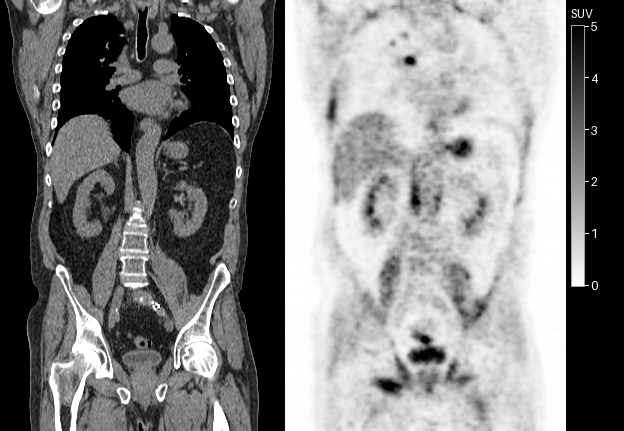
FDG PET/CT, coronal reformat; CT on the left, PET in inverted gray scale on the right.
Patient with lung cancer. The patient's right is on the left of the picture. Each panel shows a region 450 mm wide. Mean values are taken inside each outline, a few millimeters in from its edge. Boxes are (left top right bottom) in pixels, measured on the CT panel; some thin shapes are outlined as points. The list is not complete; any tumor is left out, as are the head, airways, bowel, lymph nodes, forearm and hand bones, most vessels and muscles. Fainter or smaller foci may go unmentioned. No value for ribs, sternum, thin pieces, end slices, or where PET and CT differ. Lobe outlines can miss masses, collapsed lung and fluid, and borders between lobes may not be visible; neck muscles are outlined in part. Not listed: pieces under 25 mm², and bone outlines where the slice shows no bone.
The plane lies in the middle of the trunk.
[{"structure": "left adrenal gland", "location": "(163 165 171 179)"}, {"structure": "right adrenal gland", "location": "(113 159 118 166)"}, {"structure": "urinary bladder", "location": "(122 349 160 366)", "uptake": "peak over SUV 5, where the scale ends"}, {"structure": "left kidney", "location": "(172 180 206 237)", "uptake": "SUVmean about 2.1"}, {"structure": "right kidney", "location": "(73 169 114 237)", "uptake": "SUVmean about 1.9"}, {"structure": "liver", "location": "(50 114 119 201)", "uptake": "SUVmean about 2.0"}, {"structure": "left lower lobe", "location": "(164 94 232 138)", "uptake": "SUVmean about 0.4"}, {"structure": "right lower lobe", "location": "(56 82 132 151)", "uptake": "SUVmean about 0.5"}, {"structure": "right middle lobe", "location": "(92 81 107 87)"}, {"structure": "left upper lobe", "location": "(170 15 229 100)", "uptake": "SUVmean about 0.6"}, {"structure": "right upper lobe", "location": "(60 15 124 87)", "uptake": "SUVmean about 0.5"}, {"structure": "stomach", "location": "(163 141 187 158)", "uptake": "SUVmean about 4.1; in or next to it: peak over SUV 5, where the scale ends"}, {"structure": "left thyroid lobe", "location": "(148 0 157 18)", "uptake": "SUVmean about 1.7"}, {"structure": "left atrium", "location": "(125 81 169 113)", "uptake": "SUVmean about 1.4"}, {"structure": "aorta", "location": "(136 124 161 200) and (151 34 172 51)", "uptake": "SUVmean about 1.6"}, {"structure": "left iliac artery", "location": "(151 302 164 314)"}, {"structure": "left iliac vein", "location": "(132 290 152 304) and (164 317 172 331)"}, {"structure": "right iliac vein", "location": "(108 285 122 327)", "uptake": "SUVmean about 1.1"}, {"structure": "portal and splenic vein", "location": "(180 165 187 170)"}, {"structure": "pulmonary artery", "location": "(110 69 138 85) and (155 60 172 74)", "uptake": "SUVmean about 1.0"}, {"structure": "left gluteus medius", "location": "(222 287 239 346)", "uptake": "SUVmean about 1.2"}, {"structure": "right gluteus medius", "location": "(43 277 63 364)", "uptake": "SUVmean about 1.2"}, {"structure": "left gluteus minimus", "location": "(212 298 227 351)", "uptake": "SUVmean about 1.2"}, {"structure": "right gluteus minimus", "location": "(55 300 75 359)", "uptake": "SUVmean about 1.5"}, {"structure": "left iliopsoas", "location": "(153 249 211 327) and (210 388 213 391)", "uptake": "SUVmean about 2.4 away from the focus"}, {"structure": "right iliopsoas", "location": "outline 115,225 118,235 115,247 116,261 113,280 107,299 103,304 100,318 95,318 78,301 73,285 83,287 90,296 92,295 92,277 104,245 108,241 110,232", "uptake": "SUVmean about 2.4"}, {"structure": "left ilium and acetabulum", "location": "outline 222,262 226,266 229,282 218,292 211,307 209,317 210,342 209,344 195,344 190,348 184,349 179,354 179,366 176,368 173,361 173,347 176,344 178,334 194,318 204,303 210,291 216,268", "uptake": "SUVmean about 1.1"}, {"structure": "left inferior pubic (ischiopubic) ramus", "location": "(155 384 166 400)", "uptake": "SUVmean about 1.1"}, {"structure": "right ilium and acetabulum", "location": "outline 57,264 63,266 67,274 67,282 76,301 96,320 100,328 100,336 110,360 112,371 110,378 109,376 97,378 96,375 101,368 101,362 92,353 73,349 76,336 75,311 59,277 54,271", "uptake": "SUVmean about 1.0"}, {"structure": "right inferior pubic (ischiopubic) ramus and ischium", "location": "(117 388 130 402)", "uptake": "SUVmean about 1.1"}, {"structure": "left clavicle", "location": "(182 0 188 1)"}, {"structure": "left femur", "location": "(182 341 216 379) and (213 401 228 430)", "uptake": "SUVmean about 0.6"}, {"structure": "right femur", "location": "(49 349 100 430)", "uptake": "SUVmean about 0.7"}, {"structure": "left humerus", "location": "(228 0 237 3)"}, {"structure": "right humerus", "location": "(30 0 61 14)", "uptake": "SUVmean about 0.8"}, {"structure": "right scapula", "location": "(35 88 37 95)"}, {"structure": "vertebrae (parts of four levels)", "location": "(129 210 144 226) and (120 232 146 252) and (120 257 144 274) and (128 283 141 286)", "uptake": "SUVmean about 1.8"}, {"structure": "right ribs", "location": "(94 11 107 14) and (73 19 81 25) and (62 34 70 40) and (57 49 64 55) and (56 64 61 72) and (53 84 59 93) and (53 101 58 110) and (51 118 56 128) and (46 142 50 155) and (45 174 49 185) and (48 201 50 207)"}, {"structure": "left ribs", "location": "(178 13 189 16) and (204 26 212 33) and (216 43 223 50) and (223 58 229 66) and (227 75 232 83) and (230 96 236 104) and (232 116 238 126) and (233 135 238 147) and (236 165 240 177) and (230 199 235 207)"}]
Increased uptake in or close to the right kidney lies at (82 206 87 213) and (85 195 87 198); brightest of these: peak over SUV 5, where the scale ends.
There is a focus of increased uptake in the chest, right of the midline (peak over SUV 5, where the scale ends), at (119 56 130 65). A focus of increased uptake lies in the chest, right of the midline, next to a right rib, at (43 97 50 117); peak SUV 4.5 in this picture. A focus of increased uptake lies at the edge of the left iliopsoas, at (192 313 194 316); peak SUV 4.3 in this picture. There is a focus of increased uptake in the lower neck, left of the midline (peak SUV 3.5 in this picture), at (170 6 176 10). There is a focus of increased uptake in the lower neck or upper chest, right of the midline, next to the right upper lobe (peak SUV 3.0 in this picture), at (82 13 90 18).
There is also increased uptake at (93 380 115 391) and (166 365 167 368) (brightest of these: peak over SUV 5, where the scale ends), outside the named organs. Uptake is also increased at (126 187 134 207) and (135 335 144 344) (brightest of these: peak over SUV 5, where the scale ends).